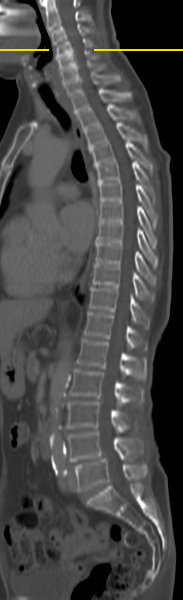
The yellow line on this side view shows where the following axial slice lies.
Level: C4.
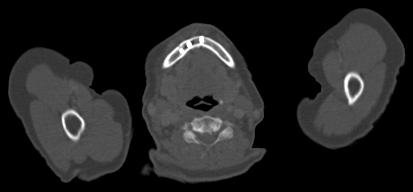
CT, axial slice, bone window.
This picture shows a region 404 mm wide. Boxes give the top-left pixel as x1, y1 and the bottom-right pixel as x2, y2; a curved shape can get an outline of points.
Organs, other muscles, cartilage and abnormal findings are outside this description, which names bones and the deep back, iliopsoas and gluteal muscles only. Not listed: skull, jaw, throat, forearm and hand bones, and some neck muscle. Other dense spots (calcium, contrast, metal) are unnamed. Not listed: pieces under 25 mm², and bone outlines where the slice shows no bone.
Labeled structures:
- C4: x1=183 y1=115 x2=222 y2=133 and x1=183 y1=134 x2=198 y2=142
- Part of C5: x1=211 y1=121 x2=233 y2=145 and x1=185 y1=131 x2=195 y2=137
- Left humerus: x1=344 y1=70 x2=363 y2=105
- Right humerus: x1=61 y1=108 x2=84 y2=142